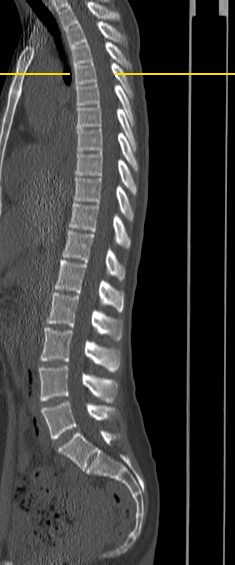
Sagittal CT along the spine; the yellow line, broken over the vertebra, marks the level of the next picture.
Level: T5.
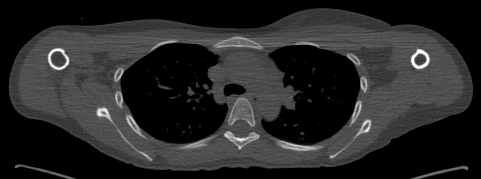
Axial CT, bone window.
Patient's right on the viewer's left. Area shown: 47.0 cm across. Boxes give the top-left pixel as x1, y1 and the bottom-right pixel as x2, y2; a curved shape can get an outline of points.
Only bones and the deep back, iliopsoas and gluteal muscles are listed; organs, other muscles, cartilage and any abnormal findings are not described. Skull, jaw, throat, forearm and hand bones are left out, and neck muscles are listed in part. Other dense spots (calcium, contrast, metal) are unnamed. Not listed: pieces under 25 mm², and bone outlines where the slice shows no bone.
[{"structure": "T5", "location": "x1=227 y1=97 x2=254 y2=126 and x1=224 y1=131 x2=259 y2=149"}, {"structure": "left rib 2", "location": "x1=295 y1=42 x2=317 y2=46"}, {"structure": "left rib 3", "location": "x1=347 y1=53 x2=359 y2=64"}, {"structure": "left rib 4", "location": "x1=360 y1=76 x2=366 y2=92"}, {"structure": "left rib 5", "location": "x1=351 y1=101 x2=360 y2=123"}, {"structure": "left rib 6", "location": "x1=275 y1=140 x2=322 y2=150"}, {"structure": "right rib 2", "location": "x1=152 y1=41 x2=177 y2=49"}, {"structure": "right rib 3", "location": "x1=113 y1=67 x2=123 y2=81"}, {"structure": "right rib 4", "location": "x1=115 y1=91 x2=122 y2=107"}, {"structure": "right rib 5", "location": "x1=126 y1=114 x2=143 y2=137"}, {"structure": "right rib 6", "location": "x1=180 y1=137 x2=212 y2=149"}, {"structure": "sternum", "location": "x1=214 y1=36 x2=262 y2=48"}, {"structure": "left humerus", "location": "x1=410 y1=48 x2=430 y2=69"}, {"structure": "right humerus", "location": "x1=47 y1=47 x2=69 y2=70"}, {"structure": "left scapula", "location": "x1=330 y1=118 x2=371 y2=157"}, {"structure": "right scapula", "location": "outline 97,106 104,106 126,139 151,159 134,149 110,122 100,117 96,112"}, {"structure": "left paraspinal muscles", "location": "x1=244 y1=141 x2=276 y2=157"}, {"structure": "right paraspinal muscles", "location": "x1=207 y1=139 x2=236 y2=157"}]